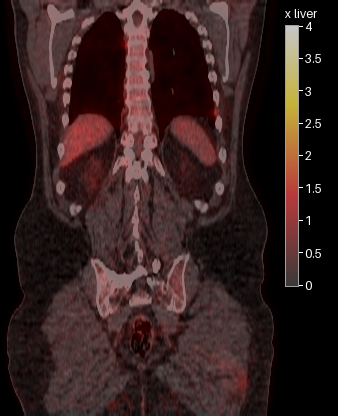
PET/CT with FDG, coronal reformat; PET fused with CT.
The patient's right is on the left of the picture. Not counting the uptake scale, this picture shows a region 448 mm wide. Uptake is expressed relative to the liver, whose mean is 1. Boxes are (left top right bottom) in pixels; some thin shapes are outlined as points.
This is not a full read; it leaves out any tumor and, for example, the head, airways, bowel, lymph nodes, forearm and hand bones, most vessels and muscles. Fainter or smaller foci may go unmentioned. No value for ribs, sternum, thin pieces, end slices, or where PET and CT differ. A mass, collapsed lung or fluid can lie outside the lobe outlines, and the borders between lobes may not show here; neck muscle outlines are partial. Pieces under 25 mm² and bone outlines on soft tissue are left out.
The plane lies in the back part of the trunk.
[{"structure": "liver", "location": "(62 113 111 165)", "uptake": "mean uptake on this slice 1.0 times the whole liver's mean"}, {"structure": "lower lobe of the left lung", "location": "(150 31 213 137)", "uptake": "about 0.3 x liver"}, {"structure": "lower lobe of the right lung", "location": "(69 53 124 137)", "uptake": "about 0.3 x liver"}, {"structure": "upper lobe of the left lung", "location": "(152 9 198 40)", "uptake": "about 0.3 x liver"}, {"structure": "upper lobe of the right lung", "location": "(75 13 124 65)", "uptake": "about 0.3 x liver"}, {"structure": "spleen", "location": "(170 116 215 165)", "uptake": "about 0.7 x liver"}, {"structure": "left paraspinal muscles", "location": "(140 178 182 262) and (143 0 151 2)", "uptake": "about 0.3 x liver"}, {"structure": "right paraspinal muscles", "location": "(91 185 135 268) and (117 0 129 5)", "uptake": "about 0.2 x liver"}, {"structure": "left gluteus maximus", "location": "(160 282 245 415)", "uptake": "about 0.3 x liver"}, {"structure": "right gluteus maximus", "location": "(46 282 123 415)", "uptake": "about 0.2 x liver"}, {"structure": "left gluteus medius", "location": "(186 260 204 296)", "uptake": "about 0.2 x liver"}, {"structure": "right gluteus medius", "location": "(80 263 95 293)", "uptake": "about 0.2 x liver"}, {"structure": "left iliac bone", "location": "(166 253 188 312)", "uptake": "about 0.6 x liver"}, {"structure": "right iliac bone", "location": "(91 260 115 315)", "uptake": "about 0.5 x liver"}, {"structure": "sacrum", "location": "outline 138,266 142,266 146,274 137,274 136,277 132,278 128,290 118,300 116,309 113,312 109,312 108,297 111,291 114,294 116,293 116,275 132,275 and outline 147,278 151,278 152,282 153,278 155,282 162,282 162,290 169,297 172,297 171,309 167,309 163,300 152,290 and (129 294 151 306)", "uptake": "about 0.4 x liver"}, {"structure": "left scapula", "location": "outline 217,0 226,0 227,3 228,74 226,80 224,80 226,71 226,25 224,19 209,8 210,3 216,3", "uptake": "about 0.3 x liver"}, {"structure": "right scapula", "location": "outline 48,3 53,3 59,13 68,13 69,9 73,13 73,18 65,18 64,21 58,21 53,28 50,49 55,87 52,87 51,83 49,55 51,19 48,15", "uptake": "about 0.3 x liver"}, {"structure": "vertebrae (parts of 17 levels)", "location": "(133 0 139 5) and (152 0 161 5) and (124 3 151 12) and (124 13 149 30) and (128 31 146 46) and (127 47 145 58) and (127 59 145 74) and (126 75 148 87) and (126 88 149 102) and (128 103 151 118) and (128 119 151 133) and (126 134 132 149) and (144 138 149 146) and (124 150 152 177) and (125 169 128 180) and (145 172 148 180) and (134 188 138 199) and (132 206 138 221) and (133 225 138 237) and (136 241 138 249) and (138 250 141 262)", "uptake": "about 0.7 x liver"}, {"structure": "right ribs", "location": "(117 13 122 18) and (82 19 91 27) and (125 25 127 33) and (72 38 79 46) and (68 53 74 58) and (65 66 71 74) and (63 78 70 87) and (63 94 69 105) and (62 116 67 127) and (121 134 126 143) and (58 144 63 159) and (113 160 122 171) and (56 181 63 193) and (70 206 80 215)"}, {"structure": "left ribs", "location": "(150 13 156 21) and (186 13 196 21) and (147 28 149 37) and (199 28 206 33) and (203 41 211 49) and (206 56 213 65) and (209 72 215 83) and (213 91 218 105) and (216 116 221 130) and (152 134 156 146) and (220 147 225 162) and (154 160 164 174) and (216 181 223 193) and (196 200 206 212)"}]